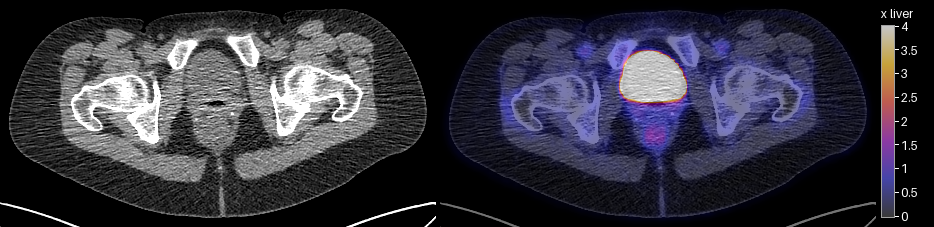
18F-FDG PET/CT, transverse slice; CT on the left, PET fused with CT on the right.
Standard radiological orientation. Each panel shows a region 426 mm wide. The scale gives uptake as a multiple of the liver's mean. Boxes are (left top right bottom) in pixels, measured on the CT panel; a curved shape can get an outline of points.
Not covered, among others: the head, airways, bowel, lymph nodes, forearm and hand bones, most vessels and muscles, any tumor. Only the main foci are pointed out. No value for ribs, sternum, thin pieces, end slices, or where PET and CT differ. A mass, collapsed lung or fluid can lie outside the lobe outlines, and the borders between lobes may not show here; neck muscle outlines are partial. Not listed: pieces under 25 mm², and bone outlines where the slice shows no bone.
Pelvic level.
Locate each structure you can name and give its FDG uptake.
Urinary bladder, (186 49 241 91), peak above 4 times the liver's mean, the top of the scale. The left femoral artery is at (281 41 287 47). Left femoral vein at (274 40 282 48). Right femoral vein at (145 43 151 50). The left gluteus maximus is at outline 365,112 370,112 371,124 362,133 340,140 280,170 253,179 241,176 238,168 241,157 287,145 315,129 348,123, mean uptake 0.2 times the liver's. The right gluteus maximus is at outline 69,126 117,138 151,154 187,158 199,166 199,176 194,181 169,179 114,157 86,150 69,137, mean uptake 0.2 times the liver's. Left iliopsoas, (295 40 331 67), mean uptake 0.3 times the liver's. The right iliopsoas is at (106 49 134 68), mean uptake 0.3 times the liver's. The left acetabulum and ischium are at (269 77 310 136), mean uptake 0.5 times the liver's. The left pubic bone is at (228 35 260 67), mean uptake 0.7 times the liver's. Right acetabulum and ischium, (126 71 160 144), mean uptake 0.6 times the liver's. Right superior pubic ramus, (166 40 196 70), mean uptake 0.9 times the liver's. The left femur is at (284 64 362 121), mean uptake 0.3 times the liver's. The right femur is at (71 74 147 130), mean uptake 0.3 times the liver's.